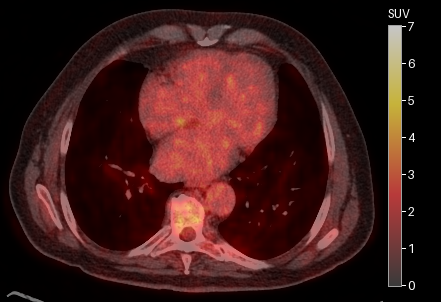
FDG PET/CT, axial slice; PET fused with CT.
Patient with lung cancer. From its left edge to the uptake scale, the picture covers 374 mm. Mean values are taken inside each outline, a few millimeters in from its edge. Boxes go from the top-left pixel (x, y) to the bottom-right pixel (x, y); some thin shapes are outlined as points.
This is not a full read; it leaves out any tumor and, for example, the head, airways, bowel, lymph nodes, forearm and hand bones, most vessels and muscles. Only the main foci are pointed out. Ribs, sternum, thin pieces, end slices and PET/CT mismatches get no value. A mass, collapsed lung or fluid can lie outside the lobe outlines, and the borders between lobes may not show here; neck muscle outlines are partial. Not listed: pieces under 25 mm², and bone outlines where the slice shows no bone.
Chest.
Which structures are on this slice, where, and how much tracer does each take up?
| Structure | Location | Uptake |
|---|---|---|
| left lower lobe | (219, 117) to (326, 258) | SUVmean about 0.8 |
| right lower lobe | (65, 135) to (181, 248) | SUVmean about 0.8 |
| right middle lobe | (70, 62) to (151, 153) | SUVmean about 0.5 |
| left upper lobe | outline (284, 65) (292, 66) (302, 77) (317, 116) (293, 122) (271, 141) (258, 147) (278, 122) (279, 83) | SUVmean about 0.5 |
| myocardium | outline (247, 55) (260, 57) (271, 66) (277, 83) (277, 111) (268, 136) (251, 150) (239, 151) (236, 148) (251, 139) (266, 119) (269, 79) (264, 68) (255, 62) (239, 68) (229, 80) (218, 104) (202, 114) (200, 119) (198, 109) (219, 74) | SUVmean about 1.7 |
| left atrium | (159, 125) to (235, 178) | SUVmean about 2.5 |
| right atrium | (138, 83) to (194, 138) | SUVmean about 2.2 |
| left ventricle | (201, 63) to (268, 147) | SUVmean about 2.1 |
| right ventricle | (166, 49) to (248, 111) | SUVmean about 2.1 |
| aorta | (206, 183) to (235, 214) | SUVmean about 2.3 |
| left deep back muscles | (192, 256) to (232, 275) | SUVmean about 0.8 |
| right deep back muscles | (142, 252) to (180, 271) | SUVmean about 1.1 |
| left scapula | (318, 229) to (337, 248) | - |
| right scapula | outline (38, 185) (42, 185) (49, 193) (60, 227) (55, 223) (46, 205) (39, 197) (36, 188) | - |
| sternum | (199, 32) to (215, 45) | - |
| vertebrae (parts of two levels) | (152, 195) to (223, 259) and (181, 254) to (191, 268) | SUVmean about 3.0 |
| right ribs | (61, 122) to (71, 154) and (61, 194) to (83, 242) and outline (165, 226) (168, 227) (167, 235) (148, 253) (130, 255) (130, 252) | - |
| left ribs | (323, 106) to (334, 164) and outline (327, 197) (329, 197) (328, 210) (322, 225) (315, 232) (311, 241) (306, 244) (310, 238) (310, 229) and outline (217, 240) (231, 246) (249, 259) (265, 263) (265, 267) (249, 267) (225, 259) | - |